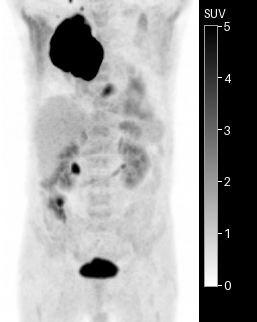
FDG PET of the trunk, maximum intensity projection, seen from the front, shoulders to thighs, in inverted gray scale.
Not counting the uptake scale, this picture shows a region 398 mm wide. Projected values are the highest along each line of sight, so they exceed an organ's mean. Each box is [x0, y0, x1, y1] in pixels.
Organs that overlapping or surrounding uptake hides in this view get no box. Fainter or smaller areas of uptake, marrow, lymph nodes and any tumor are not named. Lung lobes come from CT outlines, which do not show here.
Heart [71, 72, 136, 117]: peak SUV 4.7 in this picture. Liver [34, 94, 131, 180]: projected value about SUV 1.3. The left kidney is at [118, 137, 153, 190], peak SUV 3.0 in this picture. Right kidney [50, 132, 85, 190]: peak above SUV 5, the top of the scale. Urinary bladder [77, 255, 120, 282]: peak above SUV 5, the top of the scale.
An area of increased uptake lies in the chest, right of the midline, covering [48, 12, 104, 81]; peak above SUV 5, the top of the scale.
Further areas of uptake project over the abdomen or pelvis at [56, 198, 62, 205]; peak SUV 4.9 in this picture.